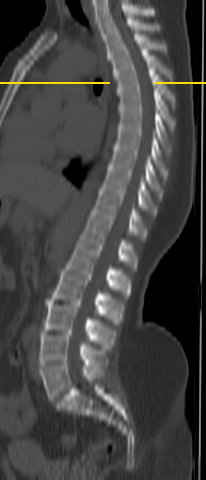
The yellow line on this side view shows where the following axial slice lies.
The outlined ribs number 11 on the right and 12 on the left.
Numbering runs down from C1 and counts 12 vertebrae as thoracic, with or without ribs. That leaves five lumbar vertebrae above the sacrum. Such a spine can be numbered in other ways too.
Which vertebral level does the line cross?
The slice is at T5.
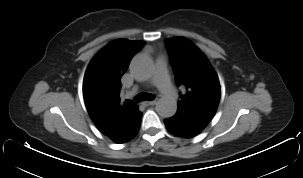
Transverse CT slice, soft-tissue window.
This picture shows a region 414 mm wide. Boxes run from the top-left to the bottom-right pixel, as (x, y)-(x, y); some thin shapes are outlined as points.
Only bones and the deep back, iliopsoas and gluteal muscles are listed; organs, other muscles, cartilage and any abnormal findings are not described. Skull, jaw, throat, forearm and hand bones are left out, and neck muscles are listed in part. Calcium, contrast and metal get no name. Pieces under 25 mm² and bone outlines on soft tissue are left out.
Anatomy:
T5: (142, 111)-(161, 129) and (143, 134)-(163, 144)
Left rib 3: (219, 74)-(224, 100)
Left rib 4: (212, 112)-(220, 125)
Left rib 5: (191, 134)-(205, 142)
Left rib 6: (162, 128)-(166, 134)
Right rib 3: (78, 72)-(85, 110)
Right rib 4: (90, 125)-(102, 138)
Right rib 5: (110, 144)-(125, 149)
Sternum: (143, 31)-(160, 40)
Left scapula: outline (241, 109) (245, 109) (248, 112) (241, 114) (235, 124) (229, 130) (217, 136) (211, 145) (204, 146) (208, 140) (230, 128)
Right scapula: outline (53, 107) (57, 107) (59, 109) (69, 126) (93, 139) (95, 143) (90, 143) (84, 135) (70, 128) (58, 113) (51, 111)
Left paraspinal muscles: (155, 139)-(174, 150)
Right paraspinal muscles: (132, 141)-(149, 152)